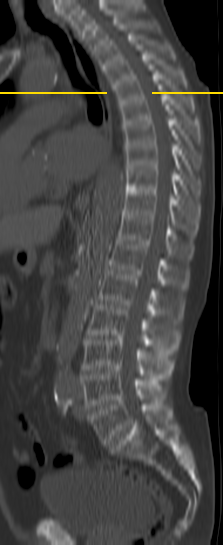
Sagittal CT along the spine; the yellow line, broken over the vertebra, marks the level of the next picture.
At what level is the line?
Level: T5.
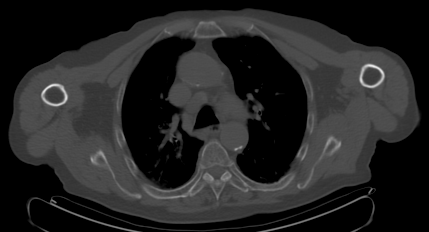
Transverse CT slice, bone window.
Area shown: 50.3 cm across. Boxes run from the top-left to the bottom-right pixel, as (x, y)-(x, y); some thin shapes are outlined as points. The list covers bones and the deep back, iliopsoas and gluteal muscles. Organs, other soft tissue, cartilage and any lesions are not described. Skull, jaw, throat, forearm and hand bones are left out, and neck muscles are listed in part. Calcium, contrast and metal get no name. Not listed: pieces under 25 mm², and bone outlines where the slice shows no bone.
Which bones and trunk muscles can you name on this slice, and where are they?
The T5 vertebra is at (201, 141)-(230, 168) and (205, 180)-(224, 198). The part of T6 is at outline (227, 171) (232, 178) (237, 179) (245, 185) (247, 190) (241, 190) (228, 180) (221, 180) (221, 176) and (190, 182)-(203, 195) and (203, 173)-(213, 180). The left rib 3 is at (303, 77)-(312, 98). Left rib 4: (307, 113)-(313, 132). The left rib 5 is at (297, 145)-(307, 160). Left rib 6 at outline (232, 164) (250, 181) (249, 184) (253, 188) (256, 187) (256, 183) (272, 184) (289, 174) (293, 177) (282, 188) (257, 190) (250, 188) (232, 172). Right rib 3: (117, 86)-(123, 111). Right rib 4 at (116, 129)-(125, 147). Right rib 5: (125, 158)-(136, 176). Right rib 6 at outline (199, 168) (201, 169) (199, 179) (184, 195) (157, 198) (144, 189) (149, 190) (149, 187) (153, 187) (169, 191) (182, 187) (195, 177). Sternum: (195, 21)-(224, 37). Left humerus at (359, 63)-(384, 87). The right humerus is at (41, 83)-(67, 106). The left scapula is at outline (330, 135) (339, 140) (339, 147) (333, 153) (325, 154) (314, 166) (313, 173) (308, 183) (304, 187) (299, 187) (298, 184) (303, 183) (308, 178) (313, 165) (323, 151). Right scapula at outline (99, 149) (102, 150) (120, 185) (131, 193) (140, 193) (139, 197) (131, 196) (122, 190) (106, 166) (92, 162) (91, 155). Left paraspinal muscles at (222, 187)-(247, 202). The right paraspinal muscles are at (189, 188)-(213, 205).